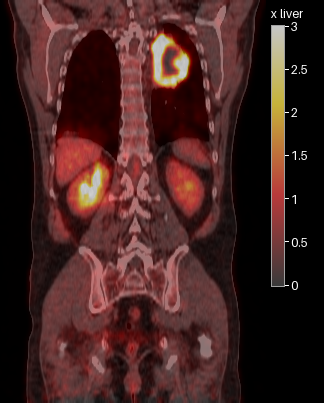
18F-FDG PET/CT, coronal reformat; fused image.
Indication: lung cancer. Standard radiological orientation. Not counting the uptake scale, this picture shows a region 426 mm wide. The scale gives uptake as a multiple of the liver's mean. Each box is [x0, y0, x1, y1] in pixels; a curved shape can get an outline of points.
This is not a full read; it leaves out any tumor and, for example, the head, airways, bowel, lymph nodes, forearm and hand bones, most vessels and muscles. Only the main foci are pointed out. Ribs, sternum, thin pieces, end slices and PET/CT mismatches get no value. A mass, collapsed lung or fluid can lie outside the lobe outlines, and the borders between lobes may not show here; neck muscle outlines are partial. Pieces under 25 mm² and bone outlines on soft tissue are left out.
The plane lies in the back part of the trunk.
[{"structure": "left kidney", "location": "[166, 162, 204, 215]", "uptake": "mean uptake 1.1 times the liver's"}, {"structure": "right kidney", "location": "[67, 162, 108, 218]", "uptake": "mean uptake 2.2 times the liver's"}, {"structure": "liver", "location": "[56, 137, 101, 186]", "uptake": "here 1.0 times the whole liver's mean"}, {"structure": "left lower lobe", "location": "[152, 41, 206, 143]", "uptake": "mean uptake 0.3 times the liver's"}, {"structure": "right lower lobe", "location": "[56, 50, 119, 158]", "uptake": "mean uptake 0.3 times the liver's"}, {"structure": "left upper lobe", "location": "[162, 25, 189, 49]"}, {"structure": "right upper lobe", "location": "[68, 31, 114, 71]", "uptake": "mean uptake 0.3 times the liver's"}, {"structure": "spleen", "location": "[172, 137, 209, 168]", "uptake": "mean uptake 0.6 times the liver's"}, {"structure": "aorta", "location": "[148, 72, 154, 83]"}, {"structure": "left deep back muscles", "location": "[142, 206, 166, 249] and [135, 0, 154, 27]", "uptake": "mean uptake 0.4 times the liver's"}, {"structure": "right deep back muscles", "location": "[105, 216, 127, 252] and [110, 0, 128, 30]", "uptake": "mean uptake 0.4 times the liver's"}, {"structure": "left gluteus maximus", "location": "[181, 372, 211, 402] and [211, 309, 225, 346] and [157, 372, 172, 386]", "uptake": "mean uptake 0.3 times the liver's"}, {"structure": "right gluteus maximus", "location": "[50, 356, 101, 402] and [44, 309, 59, 343]", "uptake": "mean uptake 0.4 times the liver's"}, {"structure": "left gluteus medius", "location": "[181, 256, 222, 327]", "uptake": "mean uptake 0.3 times the liver's"}, {"structure": "right gluteus medius", "location": "[46, 253, 87, 321]", "uptake": "mean uptake 0.4 times the liver's"}, {"structure": "left ilium", "location": "[165, 244, 188, 311]", "uptake": "mean uptake 0.6 times the liver's"}, {"structure": "left ischium", "location": "[166, 353, 176, 371]"}, {"structure": "left hip bone", "location": "[161, 337, 167, 349]"}, {"structure": "right ilium", "location": "[78, 247, 105, 311]", "uptake": "mean uptake 0.6 times the liver's"}, {"structure": "right ischium", "location": "[92, 356, 103, 374]"}, {"structure": "right hip bone", "location": "[101, 341, 106, 349]"}, {"structure": "sacrum", "location": "[101, 262, 146, 305] and [144, 262, 166, 305]", "uptake": "mean uptake 0.5 times the liver's"}, {"structure": "left femur", "location": "[199, 337, 211, 358]"}, {"structure": "right femur", "location": "[59, 344, 63, 358]"}, {"structure": "left scapula", "location": "outline 221,6 224,6 225,9 220,25 220,40 222,47 222,83 220,87 219,99 216,99 215,94 217,93 218,87 220,86 222,77 221,50 218,40 218,34 211,24 196,24 196,19 204,19 205,22 211,22 212,19 215,19 218,15", "uptake": "mean uptake 0.5 times the liver's"}, {"structure": "right scapula", "location": "outline 38,0 42,0 42,5 47,9 48,15 55,25 77,25 76,30 62,27 61,30 57,30 56,33 52,34 47,50 50,102 47,99 46,50 51,31 43,18 42,6", "uptake": "mean uptake 0.5 times the liver's"}, {"structure": "vertebrae (parts of 17 levels)", "location": "[127, 0, 131, 5] and [130, 9, 133, 18] and [149, 19, 153, 24] and [128, 22, 140, 30] and [115, 28, 132, 40] and [136, 31, 148, 40] and [124, 41, 142, 58] and [121, 59, 140, 74] and [121, 72, 140, 86] and [122, 91, 142, 102] and [122, 103, 145, 118] and [121, 119, 147, 133] and [121, 134, 148, 152] and [121, 153, 130, 165] and [138, 153, 147, 165] and [120, 172, 132, 196] and [137, 172, 148, 196] and [118, 191, 125, 199] and [144, 191, 151, 202] and [109, 194, 116, 199] and [128, 197, 144, 215] and [155, 197, 159, 199] and [120, 209, 124, 218] and [146, 212, 149, 218] and [129, 216, 140, 230] and outline 134,234 136,240 139,241 140,244 144,244 145,247 148,247 150,252 145,252 144,255 144,250 139,249 138,246 132,246 131,249 126,249 and [121, 250, 124, 252] and [136, 250, 146, 261] and [122, 253, 133, 265]", "uptake": "mean uptake 0.6 times the liver's"}, {"structure": "right ribs", "location": "[106, 31, 114, 36] and [73, 34, 84, 43] and [116, 41, 123, 49] and [64, 50, 70, 61] and [119, 53, 122, 61] and [60, 66, 65, 77] and [59, 84, 63, 93] and [57, 100, 60, 111] and [52, 125, 55, 133] and [50, 156, 53, 165] and [117, 156, 119, 161] and [50, 187, 54, 199]"}, {"structure": "left ribs", "location": "[162, 16, 179, 18] and [187, 25, 195, 33] and [149, 28, 155, 36] and [143, 44, 148, 52] and [196, 44, 203, 52] and [202, 59, 206, 71] and [204, 81, 209, 90] and [206, 100, 209, 111] and [210, 122, 213, 133] and [213, 150, 217, 161] and [149, 153, 151, 161] and [213, 187, 216, 199]"}]
Increased uptake in or close to the right kidney lies at [79, 166, 101, 205]; peak over 3 x liver, where the scale ends.
An area of increased uptake lies in the chest, left of the midline, next to the left lower lobe and the left upper lobe, covering [151, 34, 190, 86]; peak over 3 x liver, where the scale ends.